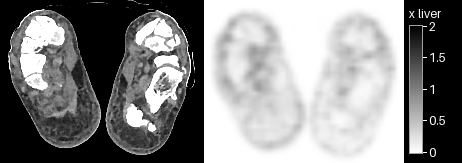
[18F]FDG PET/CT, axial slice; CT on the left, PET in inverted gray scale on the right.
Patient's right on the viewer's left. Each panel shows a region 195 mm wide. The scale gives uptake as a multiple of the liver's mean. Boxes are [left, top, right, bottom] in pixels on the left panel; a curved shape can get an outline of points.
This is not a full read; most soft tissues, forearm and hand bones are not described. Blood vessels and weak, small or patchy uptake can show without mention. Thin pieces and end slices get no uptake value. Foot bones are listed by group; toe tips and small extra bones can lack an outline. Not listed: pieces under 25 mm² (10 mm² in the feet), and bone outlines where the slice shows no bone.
Ankle or foot level.
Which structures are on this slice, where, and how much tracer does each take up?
[{"structure": "left tarsal bones", "location": "[126, 17, 184, 132]", "uptake": "mean uptake 0.2 times the liver's"}, {"structure": "right tarsal bones", "location": "[20, 14, 64, 90]", "uptake": "mean uptake 0.2 times the liver's"}]